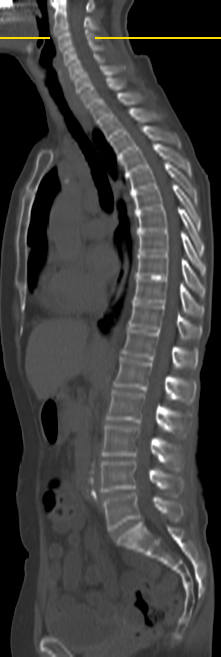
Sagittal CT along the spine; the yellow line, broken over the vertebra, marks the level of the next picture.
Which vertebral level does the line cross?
The line runs through the body of C3.
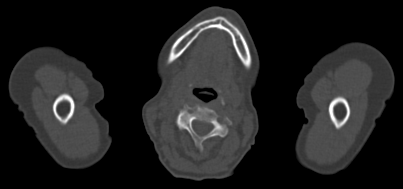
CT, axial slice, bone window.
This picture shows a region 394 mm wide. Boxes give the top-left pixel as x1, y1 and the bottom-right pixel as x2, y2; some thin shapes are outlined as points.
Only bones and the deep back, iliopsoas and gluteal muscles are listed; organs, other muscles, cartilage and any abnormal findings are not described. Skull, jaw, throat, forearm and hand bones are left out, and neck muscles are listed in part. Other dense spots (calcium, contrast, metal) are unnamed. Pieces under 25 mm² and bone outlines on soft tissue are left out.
[{"structure": "C3 vertebra", "location": "x1=176 y1=105 x2=230 y2=150"}, {"structure": "left humerus", "location": "x1=329 y1=95 x2=350 y2=129"}, {"structure": "right humerus", "location": "x1=53 y1=93 x2=74 y2=124"}]